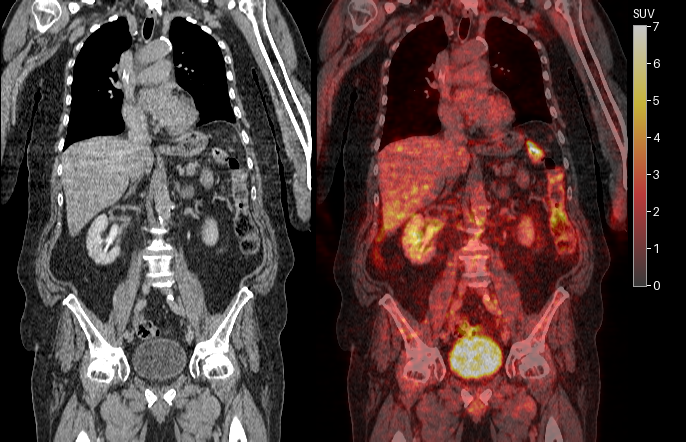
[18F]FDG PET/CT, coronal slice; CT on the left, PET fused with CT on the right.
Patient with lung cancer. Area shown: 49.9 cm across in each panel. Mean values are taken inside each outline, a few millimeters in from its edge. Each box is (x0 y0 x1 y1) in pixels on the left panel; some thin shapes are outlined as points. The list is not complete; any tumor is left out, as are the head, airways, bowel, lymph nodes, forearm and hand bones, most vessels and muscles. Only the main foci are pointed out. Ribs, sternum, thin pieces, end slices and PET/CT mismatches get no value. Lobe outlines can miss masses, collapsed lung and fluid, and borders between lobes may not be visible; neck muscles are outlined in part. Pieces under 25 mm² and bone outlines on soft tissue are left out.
The plane lies in the middle of the trunk.
Outlined structures:
- Left adrenal gland: (174 180 191 198)
- Right adrenal gland: (124 180 135 196)
- Urinary bladder: (132 343 185 377); peak above SUV 7, the top of the scale
- Left kidney: (200 217 217 244)
- Right kidney: (86 214 119 263); SUVmean 3.6
- Liver: (62 137 153 235); SUVmean 2.4 outside the foci
- Left lower lobe: (197 109 234 124)
- Right lower lobe: (63 110 123 149); SUVmean 0.5
- Right middle lobe: (69 82 121 121); SUVmean 0.5
- Left upper lobe: (169 19 231 117); SUVmean 0.4
- Right upper lobe: (72 19 130 83); SUVmean 0.4
- Pancreas: (185 161 199 175); SUVmean 1.0
- Spleen: (232 137 236 141)
- Stomach: (164 131 207 156); SUVmean 0.9; in or next to it: peak SUV 6.4 in this picture
- Myocardium: outline 178,96 187,96 192,99 196,107 196,119 181,134 169,134 162,125 177,127 184,124 188,119 188,107 184,102 178,100; SUVmean 1.3
- Left atrium: (139 86 174 123); SUVmean 1.7
- Right atrium: (122 99 147 130); SUVmean 1.4
- Left ventricle: (163 99 187 126); SUVmean 2.0
- Aorta: (151 174 170 222) and (141 41 168 61); SUVmean 1.8
- Left iliac artery: outline 168,296 171,296 172,301 175,305 182,305 184,316 182,314 179,314 172,308 171,302 167,301 and (188 322 192 334)
- Right iliac artery: (133 300 145 312) and (124 330 128 336)
- Left iliac vein: (160 287 172 295) and (185 331 192 342)
- Right iliac vein: (141 281 149 295) and (127 331 132 340)
- Inferior vena cava: (127 129 150 151) and (129 161 142 179); SUVmean 1.6
- Portal and splenic vein: (178 169 184 173)
- Pulmonary artery: (136 60 168 83); SUVmean 1.8
- Left gluteus medius: (244 303 255 353); SUVmean 1.2
- Right gluteus medius: (58 318 71 355); SUVmean 1.4
- Left gluteus minimus: (232 313 245 359); SUVmean 1.1
- Right gluteus minimus: (70 313 84 359); SUVmean 1.3
- Left iliopsoas: outline 178,255 181,255 187,269 195,275 201,287 206,315 212,315 224,309 236,292 234,304 227,316 203,340 197,340 194,328 186,316 185,307 183,306 179,291 and (220 386 231 402); SUVmean 1.5
- Right iliopsoas: outline 133,257 135,260 135,276 137,277 133,301 126,323 121,330 119,344 110,345 86,316 83,307 90,309 94,315 102,320 107,320 112,314 116,288 126,278 and (86 388 100 405); SUVmean 1.7
- Left ilium and acetabulum: outline 242,287 248,288 252,297 249,297 241,305 234,317 227,339 227,351 223,355 221,353 212,353 206,359 200,360 198,374 193,377 190,374 190,360 195,346 200,341 209,339 214,334 214,331 218,329 218,326 232,310 238,292; SUVmean 1.7
- Left pubic bone: (164 390 174 405); SUVmean 1.8
- Right ilium and acetabulum: outline 71,292 74,294 85,316 107,344 121,348 128,363 128,377 126,379 121,379 118,369 112,364 110,366 106,360 92,357 88,339 79,320 68,305 63,304 63,300; SUVmean 1.8
- Right pubic bone: (145 390 154 407); SUVmean 1.7
- Left clavicle: (202 0 207 1)
- Right clavicle: (80 0 93 3)
- Left femur: (202 352 232 377) and (229 416 246 441); SUVmean 1.0
- Right femur: (87 360 114 383) and (76 431 89 441); SUVmean 1.4
- Left humerus: outline 240,0 264,0 264,16 268,31 281,58 291,89 309,125 310,188 308,188 307,184 307,159 303,146 260,50 257,37 253,31 253,24 244,11 239,8; SUVmean 0.8
- Right humerus: (32 0 61 33); SUVmean 0.6
- Left scapula: (228 0 234 8)
- Right scapula: (68 0 78 12)
- Vertebrae (parts of four levels): (144 0 160 10) and (150 228 165 233) and (147 238 170 248) and (143 255 170 276) and (152 281 172 286); SUVmean 2.3
- Right ribs: (108 15 116 20) and (90 24 98 31) and (76 43 82 50) and (68 60 74 66) and (66 77 71 83) and (66 96 70 104) and (63 116 67 124) and (59 139 62 149) and (57 165 61 173) and (58 193 62 203)
- Left ribs: (186 17 195 23) and (202 26 210 33) and (218 41 224 48) and (224 56 229 63) and (227 71 231 80) and (230 88 234 98) and (233 107 240 117) and (242 131 248 141) and (247 159 251 168) and (251 185 255 198)
Increased uptake in or close to the urinary bladder lies at (133 322 184 377); peak above SUV 7, the top of the scale. On PET there is increased uptake at (87 225 112 252), (95 214 98 216) and (110 225 123 239), in or next to the right kidney (brightest of these: peak SUV 6.4 in this picture).
A focus of increased uptake lies in the lower chest or upper abdomen, left of the midline, at (213 142 224 156); peak above SUV 7, the top of the scale. There is a focus of increased uptake over the liver (peak SUV 5.3 in this picture), at (80 214 87 218). Focal uptake over the liver, at (71 212 78 214): peak SUV 4.5 in this picture. A focus of increased uptake lies over the liver, at (67 225 74 229); peak SUV 4.5 in this picture. A focus of increased uptake lies in the lower chest or upper abdomen, left of the midline, at (243 174 245 177); peak SUV 4.2 in this picture. A focus of increased uptake lies over the liver, at (79 200 81 203); peak SUV 4.1 in this picture.
There is increased uptake outside the named organs at (235 208 249 226) (peak SUV 5.7 in this picture). Uptake is also increased at (116 221 121 222) (peak SUV 4.3 in this picture).